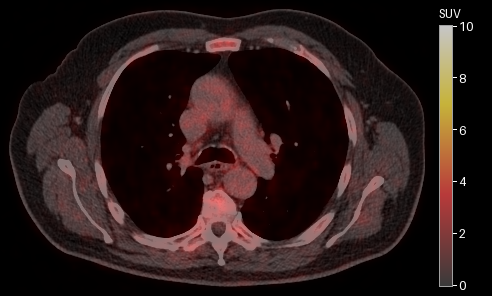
PET/CT with FDG, transverse slice; PET fused with CT.
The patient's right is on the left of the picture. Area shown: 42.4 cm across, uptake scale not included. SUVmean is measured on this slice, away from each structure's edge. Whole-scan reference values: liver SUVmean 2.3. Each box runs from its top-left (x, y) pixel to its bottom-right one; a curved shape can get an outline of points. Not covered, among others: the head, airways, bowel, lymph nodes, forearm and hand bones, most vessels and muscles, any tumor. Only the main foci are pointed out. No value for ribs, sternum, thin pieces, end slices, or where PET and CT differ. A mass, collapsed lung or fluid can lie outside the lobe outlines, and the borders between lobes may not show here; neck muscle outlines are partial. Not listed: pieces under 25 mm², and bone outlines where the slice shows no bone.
Thoracic level.
Left lower lobe, (242, 178) to (320, 239), SUVmean 0.5, well below the liver. Left upper lobe, (230, 49) to (347, 207), SUVmean 0.4, well below the liver. The right upper lobe is at (102, 51) to (218, 236), SUVmean 0.4, well below the liver. Aorta (191, 75) to (232, 122) and (224, 166) to (256, 198): SUVmean 1.5, below the liver. Pulmonary artery, (233, 111) to (272, 176), SUVmean 1.4, below the liver. The left deep back muscles are at (227, 245) to (258, 264), SUVmean 0.7. Right deep back muscles (180, 245) to (215, 261): SUVmean 1.1. Left scapula at outline (376, 176) (381, 177) (383, 182) (364, 198) (357, 218) (328, 246) (327, 242) (351, 221) (363, 191). Right scapula at outline (60, 159) (67, 160) (72, 165) (79, 201) (88, 215) (107, 233) (110, 241) (105, 240) (103, 233) (79, 206) (74, 196) (71, 177) (58, 165). The sternum is at (206, 37) to (240, 51). The vertebrae (parts of two levels) are at (202, 190) to (236, 219) and outline (226, 225) (230, 226) (240, 239) (250, 242) (254, 246) (253, 249) (246, 249) (233, 239) (217, 242) (205, 239) (193, 249) (183, 249) (192, 240) (201, 239) (206, 226) (216, 239) (220, 240) and (212, 242) to (225, 264), SUVmean 2.5. The right ribs are at outline (156, 46) (149, 53) (133, 59) (122, 69) (113, 83) (102, 116) (97, 117) (100, 102) (116, 72) (134, 55) and (96, 163) to (106, 196) and (110, 203) to (122, 222) and outline (200, 216) (203, 220) (202, 230) (174, 249) (145, 244) (136, 238) (140, 235) (159, 238) (180, 235) (190, 230). The left ribs are at (291, 46) to (329, 77) and (345, 108) to (355, 145) and (337, 166) to (349, 198) and outline (238, 214) (241, 223) (249, 231) (264, 241) (267, 240) (262, 244) (263, 246) (256, 246) (235, 228) (234, 220) and outline (328, 214) (332, 214) (329, 222) (315, 238) (306, 244) (285, 245) (292, 243).